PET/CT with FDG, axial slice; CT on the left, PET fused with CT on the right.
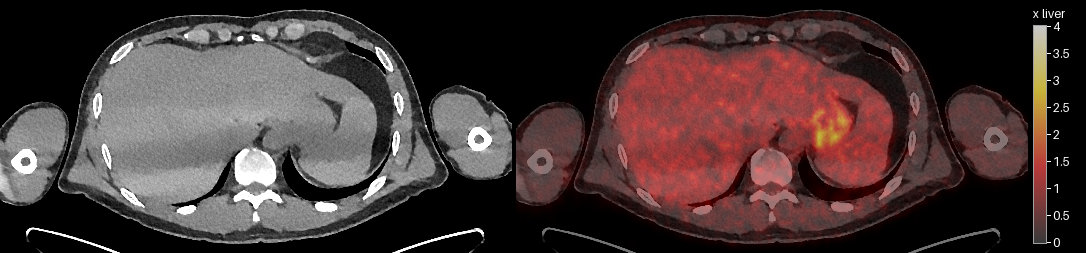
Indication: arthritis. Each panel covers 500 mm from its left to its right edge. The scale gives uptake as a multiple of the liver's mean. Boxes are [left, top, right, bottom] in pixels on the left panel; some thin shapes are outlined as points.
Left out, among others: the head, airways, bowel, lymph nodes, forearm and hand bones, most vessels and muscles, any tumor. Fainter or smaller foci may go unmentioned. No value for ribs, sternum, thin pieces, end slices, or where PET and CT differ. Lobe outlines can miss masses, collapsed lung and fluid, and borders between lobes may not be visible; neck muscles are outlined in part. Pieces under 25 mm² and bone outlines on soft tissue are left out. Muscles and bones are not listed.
Lower chest and upper abdomen.
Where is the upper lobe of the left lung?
At [348, 42, 380, 63].
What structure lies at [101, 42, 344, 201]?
Liver, mean uptake on this slice 1.0 times the whole liver's mean.
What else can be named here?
Stomach with its contents: [278, 90, 337, 161]; about 1.7 x liver; in or next to it: up to 3.1 x liver
Lower lobe of the right lung: [207, 167, 228, 195]
IVC: [224, 136, 240, 149]
Lower lobe of the left lung: outline 288,156 295,172 307,184 321,190 355,187 381,169 374,180 355,194 335,200 307,200 296,194 285,180 282,165
Spleen: [299, 93, 377, 186]; about 1.0 x liver
Aorta: [262, 130, 287, 151]; about 0.8 x liver